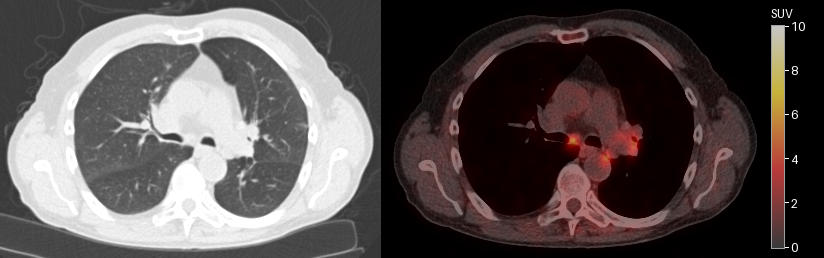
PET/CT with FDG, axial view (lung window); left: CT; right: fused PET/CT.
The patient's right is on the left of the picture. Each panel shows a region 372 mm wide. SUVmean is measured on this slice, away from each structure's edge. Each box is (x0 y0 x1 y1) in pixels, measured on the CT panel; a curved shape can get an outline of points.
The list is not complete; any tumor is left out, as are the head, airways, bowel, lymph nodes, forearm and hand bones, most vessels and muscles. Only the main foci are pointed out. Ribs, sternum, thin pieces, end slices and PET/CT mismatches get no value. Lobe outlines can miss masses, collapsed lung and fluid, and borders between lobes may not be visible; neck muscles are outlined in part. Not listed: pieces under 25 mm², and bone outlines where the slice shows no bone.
Chest.
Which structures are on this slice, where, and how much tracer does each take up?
The left lower lobe is at (214 156 301 217), SUVmean 0.4. The right lower lobe is at (85 144 193 214), SUVmean 0.4. Left upper lobe, (200 38 309 165), SUVmean 0.3. The right upper lobe is at (74 42 198 178), SUVmean 0.3. Aorta, (169 79 204 111) and (199 153 225 182), SUVmean 1.2 away from the focus. The pulmonary artery is at (199 90 244 152) and (163 126 175 129), SUVmean 1.3. Left deep back muscles, (193 221 227 238), SUVmean 1.2. Right deep back muscles (143 221 181 237): SUVmean 0.8. Left scapula at outline 338,148 346,150 346,154 332,163 327,186 310,206 309,203 312,197 323,188 327,181 331,155. The right scapula is at outline 38,160 45,160 49,163 53,180 60,194 73,204 75,213 57,194 49,174 44,170 35,168 34,164. The sternum is at (172 28 202 43). The vertebrae (parts of two levels) are at outline 181,166 196,169 203,181 200,203 219,218 222,225 215,226 200,216 192,216 197,208 193,197 186,197 180,203 185,216 174,217 160,225 152,222 155,215 177,203 172,178 and (184 220 194 234), SUVmean 1.4. Right ribs at (89 56 108 78) and (68 93 76 109) and (65 121 73 134) and (66 149 76 172) and (163 192 174 210) and (83 193 113 220). The left ribs are at (253 39 285 69) and (300 89 312 106) and (308 126 316 143) and (299 163 310 188) and outline 206,192 220,208 240,218 262,218 281,212 275,222 267,225 229,225 205,205 203,195.
There is a focus of increased uptake in the chest, near the midline, next to the right lower lobe (peak SUV 5.4 in this picture), at (182 134 197 149). Focal uptake at the edge of the aorta, at (218 154 223 161): peak SUV 4.7 in this picture. There is a focus of increased uptake in the chest, left of the midline, next to the left upper lobe and the pulmonary artery (peak SUV 4.4 in this picture), at (243 131 253 154).